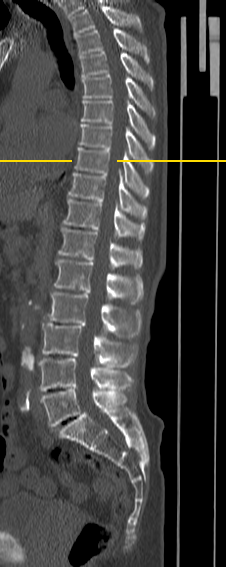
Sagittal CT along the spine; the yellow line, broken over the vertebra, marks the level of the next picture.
The line crosses the T9 vertebral body.
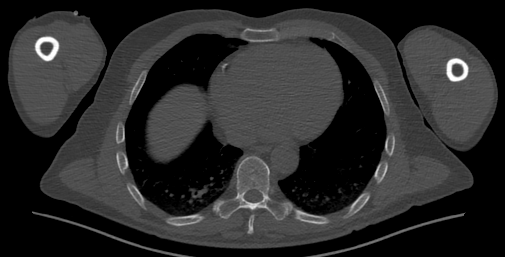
Transverse CT slice, bone window.
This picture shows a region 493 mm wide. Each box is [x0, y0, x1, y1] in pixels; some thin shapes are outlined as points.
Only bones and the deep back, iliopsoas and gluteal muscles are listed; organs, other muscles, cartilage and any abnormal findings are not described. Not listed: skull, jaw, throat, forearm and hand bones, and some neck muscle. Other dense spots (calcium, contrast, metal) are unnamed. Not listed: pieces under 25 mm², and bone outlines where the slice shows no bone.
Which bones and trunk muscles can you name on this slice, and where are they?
| Structure | Location |
|---|---|
| part of T8 | [248, 214, 253, 231] |
| T9 vertebra | [219, 157, 284, 219] |
| left 5th rib | [374, 81, 389, 114] |
| left 6th rib | [385, 135, 393, 156] |
| left 7th rib | [374, 163, 386, 184] |
| left 8th rib | [344, 194, 369, 217] |
| left 9th rib | outline 283,202 305,214 316,215 327,220 317,224 316,222 297,219 292,212 286,212 282,205 |
| right 5th rib | [130, 72, 146, 103] |
| right 6th rib | [116, 123, 124, 143] |
| right 7th rib | [117, 152, 127, 173] |
| right 8th rib | [128, 185, 146, 210] |
| right 9th rib | [168, 214, 204, 225] and [213, 201, 224, 212] |
| sternum | [241, 28, 279, 41] |
| left humerus | [445, 57, 468, 82] |
| right humerus | [34, 36, 59, 61] |
| left deep back muscles | [256, 212, 301, 233] |
| right deep back muscles | [205, 212, 246, 231] |